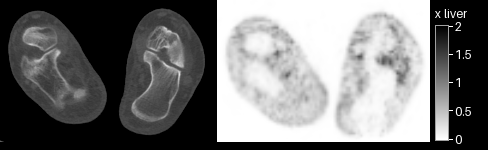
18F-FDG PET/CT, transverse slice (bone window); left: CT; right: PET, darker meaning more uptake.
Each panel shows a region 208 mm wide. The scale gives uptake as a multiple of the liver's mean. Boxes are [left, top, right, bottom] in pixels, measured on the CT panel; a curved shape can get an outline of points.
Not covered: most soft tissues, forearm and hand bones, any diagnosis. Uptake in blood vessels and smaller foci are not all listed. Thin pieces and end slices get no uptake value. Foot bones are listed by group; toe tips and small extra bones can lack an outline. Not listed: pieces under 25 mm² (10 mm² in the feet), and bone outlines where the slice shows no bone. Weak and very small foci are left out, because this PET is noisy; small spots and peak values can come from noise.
Ankle or foot level.
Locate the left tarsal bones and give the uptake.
At [131, 26, 186, 121]; mean uptake 0.1 times the liver's.
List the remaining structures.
Right tarsal bones: [22, 26, 85, 107]; mean uptake 0.2 times the liver's